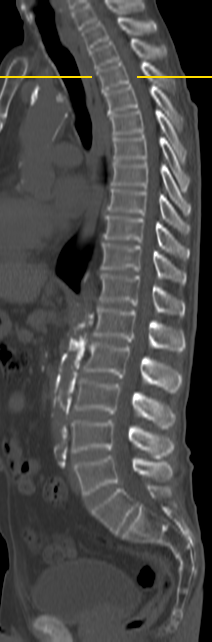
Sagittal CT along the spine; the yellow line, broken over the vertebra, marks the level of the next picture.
The line runs through the body of T4.
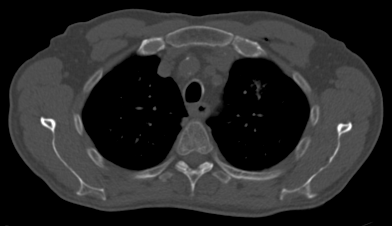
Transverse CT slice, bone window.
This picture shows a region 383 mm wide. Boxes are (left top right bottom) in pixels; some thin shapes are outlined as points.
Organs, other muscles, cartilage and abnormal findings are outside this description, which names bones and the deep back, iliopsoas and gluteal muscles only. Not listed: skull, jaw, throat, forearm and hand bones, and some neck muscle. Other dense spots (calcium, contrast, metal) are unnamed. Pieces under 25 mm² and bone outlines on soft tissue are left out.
| Structure | Location |
|---|---|
| T4 | (177 120 211 154) and outline 175,165 188,169 205,168 211,165 211,168 194,182 192,190 188,177 182,171 177,170 |
| part of T5 | (214 171 228 182) and (160 172 171 179) and (200 162 211 167) and (177 162 188 167) |
| left rib 1 | (244 42 265 56) |
| left rib 2 | (292 72 310 91) |
| left rib 3 | (311 106 318 125) |
| left rib 4 | (296 137 308 159) |
| left rib 5 | outline 213,154 225,165 238,170 279,171 279,173 273,178 265,179 230,177 214,159 |
| right rib 1 | (137 38 154 54) |
| right rib 2 | (83 69 101 91) |
| right rib 3 | (74 115 82 134) |
| right rib 4 | (88 148 104 167) |
| right rib 5 | (135 159 172 178) |
| sternum | (166 26 231 47) |
| left scapula | outline 348,122 352,126 340,137 339,148 332,160 310,181 310,189 314,195 308,197 295,191 281,198 282,189 299,187 327,164 337,145 337,125 |
| right scapula | outline 41,117 55,121 54,144 61,158 85,183 102,188 103,199 95,192 77,193 79,181 55,153 52,133 41,124 |
| left paraspinal muscles | (199 175 230 196) |
| right paraspinal muscles | (157 174 188 194) |